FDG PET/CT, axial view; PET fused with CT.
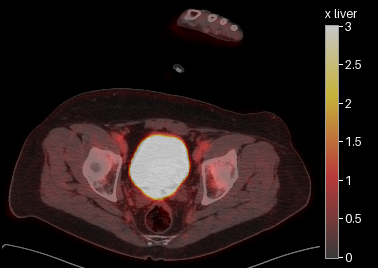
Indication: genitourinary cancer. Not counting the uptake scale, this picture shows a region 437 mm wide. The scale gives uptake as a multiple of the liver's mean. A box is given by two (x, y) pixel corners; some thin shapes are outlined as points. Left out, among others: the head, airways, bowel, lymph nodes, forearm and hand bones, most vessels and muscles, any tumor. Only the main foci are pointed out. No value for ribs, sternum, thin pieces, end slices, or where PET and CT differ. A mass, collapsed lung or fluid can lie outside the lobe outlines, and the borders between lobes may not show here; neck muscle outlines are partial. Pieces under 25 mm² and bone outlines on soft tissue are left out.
The slice passes through the pelvis.
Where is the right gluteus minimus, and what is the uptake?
Outline (72, 151) (76, 153) (82, 175) (89, 188) (86, 188) (75, 178) (68, 164) (67, 159); about 0.3 x liver.
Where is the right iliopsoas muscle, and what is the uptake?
At (83, 125)-(118, 152); about 0.3 x liver.
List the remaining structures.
Right gluteus maximus: outline (47, 176) (63, 191) (82, 197) (98, 210) (124, 223) (139, 237) (139, 243) (131, 243) (48, 203) (43, 195); about 0.3 x liver
Bladder: (131, 132)-(187, 186); peak above the display maximum of 3 x liver
Left external iliac or femoral vein: (193, 146)-(202, 160)
Right gluteus medius: (45, 136)-(71, 189); about 0.3 x liver
Right iliac bone and acetabulum: (84, 147)-(120, 201); about 0.4 x liver
Right external iliac or femoral vein: (118, 138)-(127, 153)
Sacrum: (143, 235)-(175, 245)
Left iliopsoas muscle: (204, 134)-(243, 157); about 0.3 x liver
Left external iliac or femoral artery: (200, 140)-(208, 148)
Left gluteus medius: (230, 149)-(274, 204); about 0.3 x liver
Left iliac bone and acetabulum: (202, 149)-(237, 204); about 0.5 x liver
Left gluteus maximus: outline (273, 192) (273, 203) (264, 212) (219, 229) (193, 243) (177, 243) (177, 240) (189, 228) (205, 219) (233, 210); about 0.2 x liver
Right external iliac or femoral artery: (112, 133)-(120, 139)
Left gluteus minimus: outline (245, 148) (250, 150) (249, 175) (238, 192) (225, 200) (238, 177); about 0.3 x liver
On PET there is increased uptake at (129, 135)-(188, 198), in or next to the bladder (peak above the display maximum of 3 x liver).